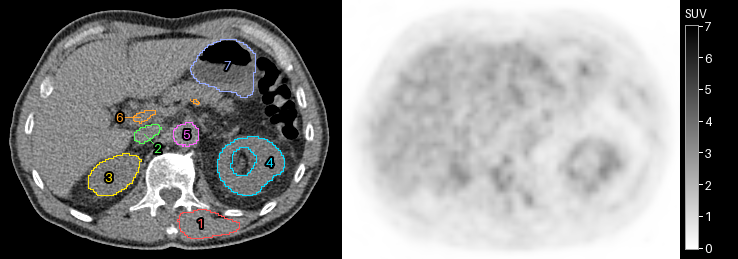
18F-FDG PET/CT, axial slice; CT on the left, PET in inverted gray scale on the right.
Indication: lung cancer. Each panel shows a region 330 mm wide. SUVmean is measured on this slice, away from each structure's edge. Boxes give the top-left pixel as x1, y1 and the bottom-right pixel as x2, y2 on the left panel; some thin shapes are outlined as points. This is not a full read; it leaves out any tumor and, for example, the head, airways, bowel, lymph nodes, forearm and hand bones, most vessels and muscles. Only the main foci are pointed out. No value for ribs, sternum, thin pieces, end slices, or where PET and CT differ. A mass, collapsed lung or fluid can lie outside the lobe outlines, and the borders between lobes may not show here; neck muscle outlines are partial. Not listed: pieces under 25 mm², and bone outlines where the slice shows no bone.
Abdomen.
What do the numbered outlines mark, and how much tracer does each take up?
1: left paraspinal muscles, mean SUV 0.7
2: IVC, mean SUV 1.8
3: right kidney, mean SUV 2.1
4: left kidney, mean SUV 2.2
5: aorta, mean SUV 1.9
6: portal or splenic vein
7: stomach with its contents, mean SUV 1.5
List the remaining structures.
Liver: x1=33 y1=36 x2=215 y2=197; mean SUV 1.9
Pancreas: x1=162 y1=81 x2=233 y2=114; mean SUV 1.9
Right paraspinal muscles: x1=102 y1=212 x2=167 y2=238; mean SUV 0.7
Left psoas muscle: x1=199 y1=178 x2=206 y2=192
Vertebrae (parts of two levels): x1=131 y1=152 x2=206 y2=215 and x1=168 y1=227 x2=176 y2=232; mean SUV 1.8
Right ribs: x1=40 y1=84 x2=50 y2=95 and x1=25 y1=113 x2=32 y2=132 and x1=33 y1=170 x2=42 y2=186 and x1=71 y1=210 x2=90 y2=220
Left ribs: x1=297 y1=88 x2=304 y2=106 and x1=307 y1=124 x2=312 y2=138 and x1=296 y1=164 x2=304 y2=180 and x1=261 y1=201 x2=275 y2=214 and x1=225 y1=210 x2=241 y2=215